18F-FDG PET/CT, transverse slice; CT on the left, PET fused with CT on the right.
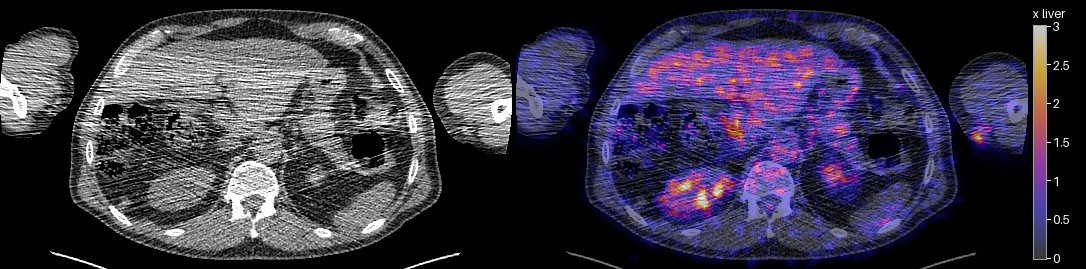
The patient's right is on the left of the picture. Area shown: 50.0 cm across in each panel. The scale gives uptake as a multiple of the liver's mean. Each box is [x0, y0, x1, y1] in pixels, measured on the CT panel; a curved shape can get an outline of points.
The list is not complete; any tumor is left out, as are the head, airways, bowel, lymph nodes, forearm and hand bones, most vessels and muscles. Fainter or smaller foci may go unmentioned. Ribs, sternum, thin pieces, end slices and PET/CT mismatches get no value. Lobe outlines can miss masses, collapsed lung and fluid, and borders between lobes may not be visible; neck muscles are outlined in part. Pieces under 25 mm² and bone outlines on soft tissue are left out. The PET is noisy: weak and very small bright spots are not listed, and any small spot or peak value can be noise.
The slice passes through the abdomen.
[{"structure": "left adrenal gland", "location": "[293, 145, 301, 150]"}, {"structure": "right adrenal gland", "location": "[216, 148, 225, 152]"}, {"structure": "left kidney", "location": "[313, 174, 318, 179]"}, {"structure": "right kidney", "location": "[150, 168, 214, 210]", "uptake": "mean uptake 1.6 times the liver's"}, {"structure": "liver", "location": "[118, 39, 327, 136]", "uptake": "mean uptake on this slice 1.0 times the whole liver's mean"}, {"structure": "pancreas", "location": "[304, 117, 350, 171]", "uptake": "mean uptake 0.8 times the liver's"}, {"structure": "spleen", "location": "[330, 180, 397, 228]"}, {"structure": "stomach", "location": "[307, 67, 346, 121]", "uptake": "mean uptake 0.6 times the liver's; in or next to it: peak uptake 2.0 times the liver's mean"}, {"structure": "aorta", "location": "[253, 136, 281, 162]", "uptake": "mean uptake 1.0 times the liver's"}, {"structure": "inferior vena cava", "location": "[218, 133, 240, 148]", "uptake": "mean uptake 0.8 times the liver's"}, {"structure": "portal and splenic vein", "location": "[210, 108, 229, 122]"}, {"structure": "left deep back muscles", "location": "[261, 215, 317, 247]", "uptake": "mean uptake 0.2 times the liver's"}, {"structure": "right deep back muscles", "location": "[188, 215, 247, 245]", "uptake": "mean uptake 0.2 times the liver's"}, {"structure": "left humerus", "location": "[491, 98, 511, 122]", "uptake": "mean uptake 0.4 times the liver's"}, {"structure": "right humerus", "location": "[0, 77, 26, 117]", "uptake": "mean uptake 0.2 times the liver's"}, {"structure": "vertebrae (parts of two levels)", "location": "[228, 161, 277, 220] and [254, 211, 270, 220] and [252, 231, 256, 236]", "uptake": "mean uptake 0.9 times the liver's"}, {"structure": "right ribs", "location": "[95, 98, 103, 114] and [86, 141, 93, 162] and [109, 206, 130, 225] and [166, 229, 182, 234]"}, {"structure": "left ribs", "location": "[386, 69, 402, 91] and [409, 115, 416, 130] and [409, 160, 417, 182] and [363, 218, 384, 231] and [315, 228, 331, 236]"}]
Increased uptake in or close to the right kidney lies at [161, 180, 175, 190], [179, 189, 193, 208] and [197, 183, 206, 196]; highest among them: peak over 3 x liver, where the scale ends.
There is a focus of increased uptake in or next to an arm or hand (peak over 3 x liver, where the scale ends), at [458, 133, 465, 140].